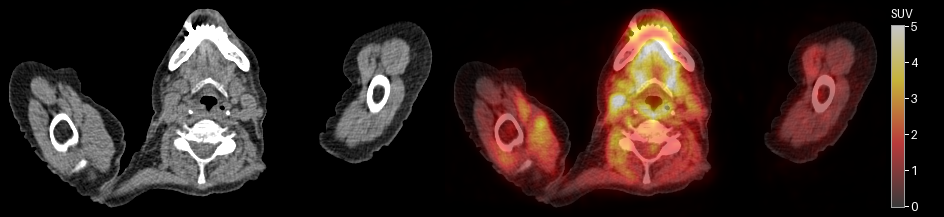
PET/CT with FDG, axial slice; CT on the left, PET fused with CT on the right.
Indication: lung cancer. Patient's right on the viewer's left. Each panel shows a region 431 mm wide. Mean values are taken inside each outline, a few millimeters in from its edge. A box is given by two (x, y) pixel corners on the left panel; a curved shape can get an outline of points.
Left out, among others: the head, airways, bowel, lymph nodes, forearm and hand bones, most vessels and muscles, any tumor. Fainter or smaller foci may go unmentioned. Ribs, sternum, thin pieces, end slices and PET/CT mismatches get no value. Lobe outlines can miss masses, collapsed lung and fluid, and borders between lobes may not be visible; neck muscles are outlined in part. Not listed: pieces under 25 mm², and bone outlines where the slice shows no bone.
Level of the middle cervical spine.
Left deep back muscles (part), (210, 161)-(231, 178), SUVmean about 1.4. Right deep back muscles (part) at (173, 161)-(192, 177). The left humerus is at (367, 75)-(389, 114), SUVmean about 1.2. Right humerus (50, 114)-(77, 153): SUVmean about 1.4. The right scapula is at (74, 160)-(85, 171). The cervical vertebrae (parts of three levels) are at (198, 120)-(213, 125) and (175, 124)-(235, 153) and outline (181, 141) (186, 141) (187, 146) (189, 147) (189, 149) (190, 151) (192, 152) (192, 153) (194, 154) (195, 156) (198, 158) (199, 160) (209, 160) (210, 158) (213, 156) (213, 154) (214, 152) (216, 151) (216, 149) (217, 149) (218, 147) (221, 145) (221, 144) (226, 143) (226, 145) (224, 146) (224, 149) (223, 150) (224, 153) (223, 154) (216, 154) (215, 156) (213, 157) (211, 157) (210, 159) (208, 160) (206, 163) (204, 164) (203, 166) (203, 169) (201, 170) (201, 174) (203, 175) (203, 180) (204, 182) (202, 182) (201, 183) (199, 183) (198, 182) (198, 178) (199, 177) (199, 175) (201, 174) (201, 170) (199, 169) (199, 164) (198, 163) (198, 161) (196, 160) (194, 157) (191, 156) (191, 155) (189, 153) (188, 153) (186, 149) (182, 149) (182, 144) (181, 143), SUVmean about 2.4.
An area of increased uptake lies at the level of the middle of the neck, over 4 cm in front of the spine, near the midline, covering (165, 38)-(237, 114); peak over SUV 5, where the scale ends. There is a focus of increased uptake at the level of the middle of the neck, near the midline, in front of the spine (peak over SUV 5, where the scale ends), at (191, 99)-(226, 120). A focus of increased uptake lies at the level of the middle of the neck, over 4 cm in front of the spine, at (208, 22)-(230, 40); peak SUV 3.9 in this picture. There is a focus of increased uptake at the level of the middle of the neck, over 4 cm in front of the spine (peak SUV 3.9 in this picture), at (185, 26)-(200, 38). There is a focus of increased uptake in the right arm or shoulder (peak SUV 3.8 in this picture), at (92, 121)-(98, 128).